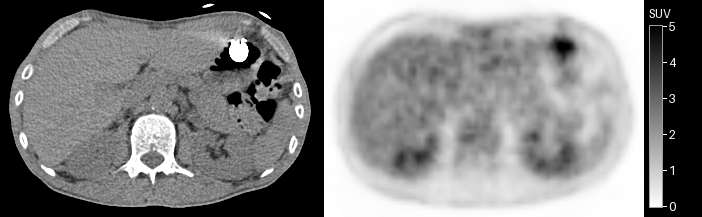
18F-FDG PET/CT, transverse slice; CT on the left, PET in inverted gray scale on the right.
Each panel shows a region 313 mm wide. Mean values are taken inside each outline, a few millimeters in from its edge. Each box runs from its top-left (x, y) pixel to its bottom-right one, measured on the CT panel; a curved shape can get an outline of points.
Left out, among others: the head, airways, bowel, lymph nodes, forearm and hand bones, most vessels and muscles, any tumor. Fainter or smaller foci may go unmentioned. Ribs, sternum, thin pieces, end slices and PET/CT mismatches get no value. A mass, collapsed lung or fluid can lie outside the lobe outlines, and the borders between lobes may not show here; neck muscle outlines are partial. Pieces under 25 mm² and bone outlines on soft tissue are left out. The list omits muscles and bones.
Abdomen.
Outlined structures:
- Left kidney: (194, 132) to (249, 176); SUVmean 3.0, above the liver
- Right kidney: (68, 130) to (113, 173); SUVmean 3.2, above the liver
- Liver: (23, 27) to (228, 165); SUVmean 2.3
- Pancreas: outline (157, 72) (174, 77) (198, 77) (224, 100) (233, 128) (220, 128) (203, 119) (191, 100) (191, 90) (178, 80) (149, 80); SUVmean 2.0, similar to the liver
- Spleen: (253, 101) to (292, 170); SUVmean 1.7, below the liver
- Stomach: (203, 54) to (252, 93) and (248, 50) to (259, 75); SUVmean 1.4; in or next to it: peak SUV 4.9 in this picture
- Aorta: (149, 87) to (172, 109); SUVmean 1.9, below the liver
- Inferior vena cava: (123, 89) to (144, 106); SUVmean 2.2, similar to the liver
Increased uptake in or close to the right kidney lies at (92, 155) to (98, 160); peak SUV 4.3 in this picture.
There is also increased uptake at (232, 40) to (241, 42) (peak SUV 4.8 in this picture), outside the named organs.